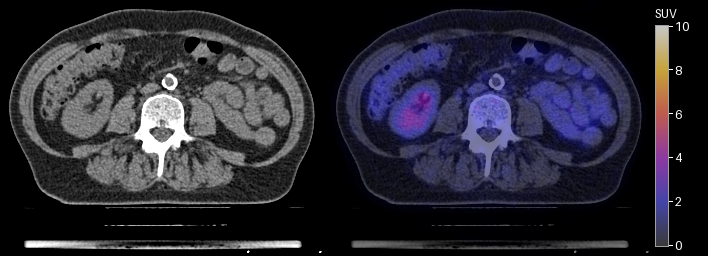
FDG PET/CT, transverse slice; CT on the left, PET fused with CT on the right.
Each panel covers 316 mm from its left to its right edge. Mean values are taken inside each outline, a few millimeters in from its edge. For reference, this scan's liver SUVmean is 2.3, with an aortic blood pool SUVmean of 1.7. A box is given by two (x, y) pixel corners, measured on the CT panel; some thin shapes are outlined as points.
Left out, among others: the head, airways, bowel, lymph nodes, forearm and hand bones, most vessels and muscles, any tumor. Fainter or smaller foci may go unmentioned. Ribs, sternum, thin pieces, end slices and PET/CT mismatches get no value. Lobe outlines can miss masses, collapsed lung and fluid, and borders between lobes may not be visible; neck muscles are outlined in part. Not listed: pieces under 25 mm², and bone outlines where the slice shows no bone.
The slice passes through the abdomen.
Anatomy and uptake:
- Right kidney: (62, 80)-(113, 137); SUVmean 2.5, similar to the liver
- Aorta: (162, 74)-(176, 88)
- Inferior vena cava: (142, 83)-(158, 93)
- Left deep back muscles: (168, 149)-(227, 190); SUVmean 0.6
- Right deep back muscles: (89, 146)-(154, 188); SUVmean 0.6
- Left psoas: (191, 98)-(214, 134); SUVmean 0.7
- Right psoas: (108, 97)-(136, 131); SUVmean 0.7
- Vertebra: (134, 95)-(193, 176); SUVmean 1.8